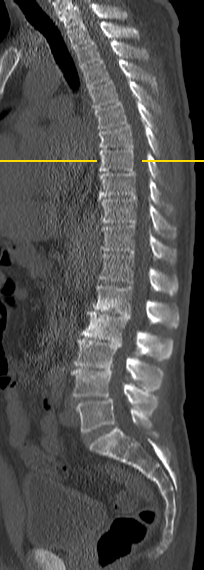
The yellow line on this side view shows where the following axial slice lies.
Level: T8.
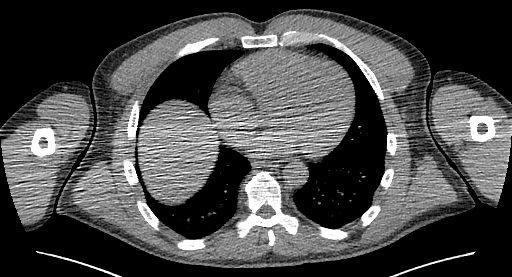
Axial CT, soft-tissue window.
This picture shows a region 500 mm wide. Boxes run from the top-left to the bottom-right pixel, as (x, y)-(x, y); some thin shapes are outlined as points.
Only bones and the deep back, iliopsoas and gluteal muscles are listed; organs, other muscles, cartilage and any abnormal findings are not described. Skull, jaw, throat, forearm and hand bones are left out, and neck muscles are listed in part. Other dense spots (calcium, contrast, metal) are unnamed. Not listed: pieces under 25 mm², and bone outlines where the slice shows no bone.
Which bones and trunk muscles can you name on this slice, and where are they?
Anatomy:
- Part of T7: (268, 230)-(274, 244)
- T8 vertebra: (238, 172)-(297, 237)
- Left 4th rib: outline (346, 48) (373, 73) (382, 93) (382, 98) (378, 97) (371, 82) (361, 71) (357, 62) (346, 52)
- Left 5th rib: (388, 135)-(394, 154)
- Left 6th rib: (381, 170)-(391, 187)
- Left 7th rib: (361, 207)-(377, 224)
- Left 8th rib: (320, 229)-(344, 238)
- Right 4th rib: (178, 47)-(191, 55)
- Right 5th rib: (127, 105)-(137, 138)
- Right 6th rib: (124, 162)-(137, 184)
- Right 7th rib: (138, 204)-(157, 229)
- Right 8th rib: (180, 239)-(203, 249)
- Sternum: (240, 34)-(277, 47)
- Left humerus: (469, 115)-(495, 141)
- Right humerus: (30, 128)-(55, 155)
- Left deep back muscles: (275, 229)-(316, 251)
- Right deep back muscles: (218, 229)-(267, 252)